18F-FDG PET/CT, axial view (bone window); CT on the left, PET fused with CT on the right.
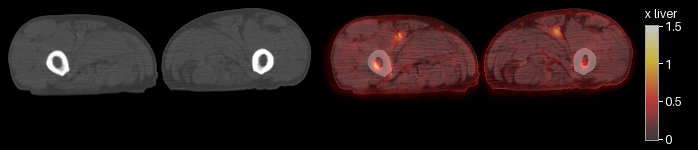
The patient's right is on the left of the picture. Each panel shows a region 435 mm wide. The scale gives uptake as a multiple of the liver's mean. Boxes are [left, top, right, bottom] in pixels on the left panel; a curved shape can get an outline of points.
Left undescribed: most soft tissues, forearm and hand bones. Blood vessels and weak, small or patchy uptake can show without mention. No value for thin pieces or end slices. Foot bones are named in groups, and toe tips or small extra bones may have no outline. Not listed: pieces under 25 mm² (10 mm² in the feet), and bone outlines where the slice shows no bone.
The slice passes through the thighs.
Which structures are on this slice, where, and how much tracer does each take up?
Left femur, [251, 47, 274, 74], mean uptake 0.2 times the liver's. Right femur, [46, 49, 69, 76], mean uptake 0.3 times the liver's.